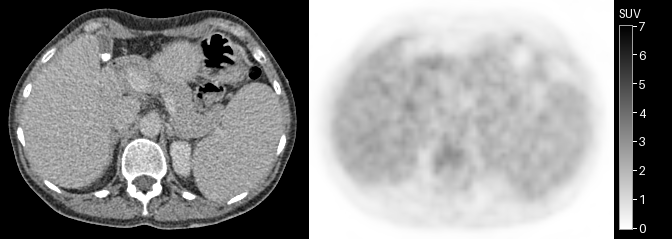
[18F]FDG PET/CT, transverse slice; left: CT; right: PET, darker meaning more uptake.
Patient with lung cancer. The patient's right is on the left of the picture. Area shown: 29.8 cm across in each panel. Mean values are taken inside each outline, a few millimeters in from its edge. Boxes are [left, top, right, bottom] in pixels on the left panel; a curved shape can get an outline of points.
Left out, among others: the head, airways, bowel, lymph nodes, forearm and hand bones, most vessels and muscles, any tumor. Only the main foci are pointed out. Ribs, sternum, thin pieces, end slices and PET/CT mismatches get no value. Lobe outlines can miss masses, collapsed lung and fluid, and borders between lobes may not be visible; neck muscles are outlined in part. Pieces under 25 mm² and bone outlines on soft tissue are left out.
The slice passes through the abdomen.
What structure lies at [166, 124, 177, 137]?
Left adrenal gland.
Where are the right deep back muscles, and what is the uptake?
At [75, 196, 139, 217]; SUVmean 0.7.
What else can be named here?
Spleen: [192, 82, 281, 200]; SUVmean 1.8
Inferior vena cava: [111, 98, 137, 129]; SUVmean 1.8
Left deep back muscles: [151, 195, 207, 218]; SUVmean 0.6
Pancreas: outline 140,67 147,67 161,82 187,86 194,111 211,119 210,129 196,137 178,135 171,123 171,116 177,112 174,99 152,91 138,69; SUVmean 1.9
Liver: [23, 33, 139, 188] and [146, 39, 200, 83]; SUVmean 2.1
Right ribs: [41, 50, 53, 61] and [23, 86, 30, 97] and [18, 129, 23, 145] and [46, 181, 60, 192] and [97, 190, 108, 195]
Stomach: [200, 35, 242, 81]; SUVmean 1.2
Portal and splenic vein: [126, 66, 148, 91] and [165, 96, 176, 115]; SUVmean 1.5
Left ribs: [255, 50, 265, 61] and [274, 82, 279, 94] and [277, 136, 285, 154] and [183, 192, 193, 198] and [228, 193, 245, 203]
Aorta: [140, 113, 160, 137]; SUVmean 2.0
Left kidney: [171, 141, 190, 174]; SUVmean 2.0
Gallbladder: [100, 36, 111, 51]
Right adrenal gland: [111, 132, 122, 151]
Vertebrae (parts of two levels): [121, 139, 165, 192] and [154, 183, 160, 191] and [131, 190, 159, 214]; SUVmean 2.4